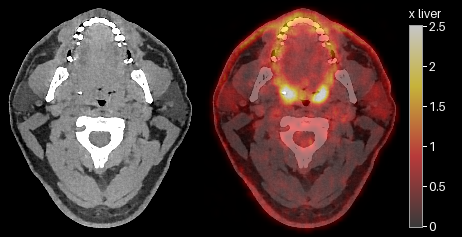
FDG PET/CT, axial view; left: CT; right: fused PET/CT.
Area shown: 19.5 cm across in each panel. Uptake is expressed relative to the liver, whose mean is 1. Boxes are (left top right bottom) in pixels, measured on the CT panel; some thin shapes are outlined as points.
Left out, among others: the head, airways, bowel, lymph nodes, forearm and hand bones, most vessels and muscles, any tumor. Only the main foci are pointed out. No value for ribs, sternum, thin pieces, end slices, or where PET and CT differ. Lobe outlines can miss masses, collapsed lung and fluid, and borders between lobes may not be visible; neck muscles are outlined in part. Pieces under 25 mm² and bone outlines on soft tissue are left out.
Level of the upper cervical spine.
The cervical vertebra is at (73 117 126 167), about 0.6 x liver.
There is a focus of increased uptake at the level of the upper neck, left of the midline, in front of the spine (peak above the display maximum of 2.5 x liver), at (107 73 128 102). A focus of increased uptake lies at the level of the upper neck, right of the midline, in front of the spine, at (72 79 100 103); peak above the display maximum of 2.5 x liver. Increased uptake at the level of the upper neck, over 4 cm in front of the spine, near the midline covers (64 13 123 39) (up to 1.8 x liver).